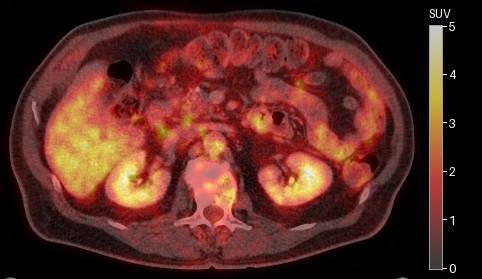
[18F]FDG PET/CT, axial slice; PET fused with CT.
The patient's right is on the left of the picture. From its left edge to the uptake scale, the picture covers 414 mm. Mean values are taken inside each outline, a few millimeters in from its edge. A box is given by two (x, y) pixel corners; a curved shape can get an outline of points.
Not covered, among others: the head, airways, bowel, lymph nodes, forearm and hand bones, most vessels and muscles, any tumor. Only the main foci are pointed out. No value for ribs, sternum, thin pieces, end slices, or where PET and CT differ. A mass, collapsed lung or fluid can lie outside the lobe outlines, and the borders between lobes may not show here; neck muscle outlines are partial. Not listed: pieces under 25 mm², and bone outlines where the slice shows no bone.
Abdominal level.
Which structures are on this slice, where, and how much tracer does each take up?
Left kidney (257, 152)-(332, 204): SUVmean about 3.0. The right kidney is at (105, 150)-(170, 206), SUVmean about 3.1. Liver, (44, 61)-(144, 197), SUVmean about 2.7. Pancreas, (174, 90)-(212, 118), SUVmean about 1.8. Aorta, (204, 132)-(226, 154), SUVmean about 2.5. Inferior vena cava: (171, 124)-(195, 135). Left deep back muscles (219, 227)-(287, 255): SUVmean about 0.8. Right deep back muscles, (131, 227)-(207, 255), SUVmean about 0.8. Left psoas at (239, 196)-(249, 208). Right psoas: (173, 187)-(186, 209). Vertebra (177, 164)-(250, 229): SUVmean about 2.1. Right ribs at (53, 175)-(59, 188) and (108, 221)-(124, 228). Left ribs at (361, 189)-(369, 201) and (293, 222)-(315, 229).
On PET there is increased uptake at (304, 168)-(311, 182), in or next to the left kidney (peak over SUV 5, where the scale ends). On PET there is increased uptake at (123, 174)-(126, 182), in or next to the right kidney (peak SUV 4.6 in this picture).